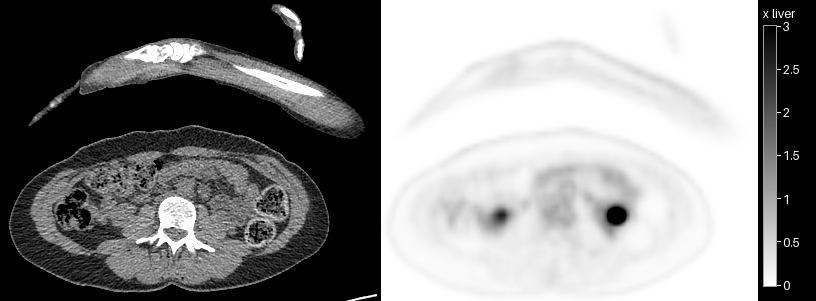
[18F]FDG PET/CT, transverse slice; left: CT; right: PET, darker meaning more uptake.
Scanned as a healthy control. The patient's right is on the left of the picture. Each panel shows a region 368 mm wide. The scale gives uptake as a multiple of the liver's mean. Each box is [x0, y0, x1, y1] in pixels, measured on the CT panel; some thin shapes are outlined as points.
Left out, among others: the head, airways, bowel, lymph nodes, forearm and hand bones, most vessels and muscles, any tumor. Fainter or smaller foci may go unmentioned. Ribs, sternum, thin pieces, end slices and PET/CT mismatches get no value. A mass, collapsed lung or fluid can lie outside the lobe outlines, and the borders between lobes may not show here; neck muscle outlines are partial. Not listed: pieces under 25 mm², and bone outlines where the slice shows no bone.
Abdomen.
Structures:
- Aorta: [176, 179, 195, 194]; mean uptake 0.8 times the liver's
- Left deep back muscles: [178, 250, 237, 282]; mean uptake 0.2 times the liver's
- Right deep back muscles: [110, 246, 169, 282]; mean uptake 0.2 times the liver's
- Left psoas: [197, 206, 223, 240]; mean uptake 0.3 times the liver's
- Right psoas: [123, 206, 156, 235]; mean uptake 0.3 times the liver's
- Vertebra: outline 172,196 193,204 196,212 191,227 194,237 214,251 202,246 192,251 183,243 174,252 165,240 158,245 159,237 153,242 137,242 140,238 157,234 161,226 158,209; mean uptake 0.9 times the liver's
There is also increased uptake at [224, 205, 246, 225] (peak over 3 x liver, where the scale ends), outside the named organs. Uptake is also increased at [114, 211, 125, 220] (peak uptake 2.7 times the liver's mean).